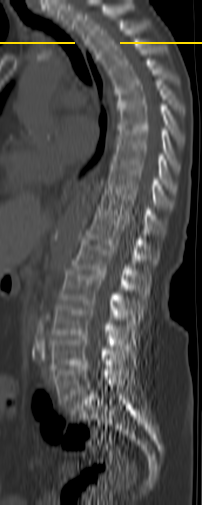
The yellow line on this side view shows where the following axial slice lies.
The line runs through the body of T3.
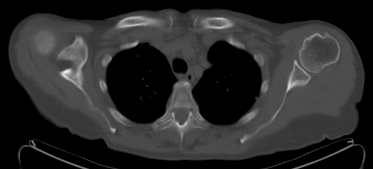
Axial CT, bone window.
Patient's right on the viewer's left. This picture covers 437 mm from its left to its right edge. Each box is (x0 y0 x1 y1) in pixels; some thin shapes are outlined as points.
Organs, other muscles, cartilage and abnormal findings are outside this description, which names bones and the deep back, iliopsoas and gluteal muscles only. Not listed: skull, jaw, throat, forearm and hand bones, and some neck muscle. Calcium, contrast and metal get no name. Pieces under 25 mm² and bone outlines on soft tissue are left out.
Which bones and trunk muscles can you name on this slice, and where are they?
Part of T2: (176 82 188 85). T3 vertebra: (170 85 194 107). Part of T4 at (155 112 205 130). Left 1st rib: (228 35 243 48). The left 2nd rib is at (254 55 263 65). Left 3rd rib: (261 81 267 93). Left 4th rib: (241 110 256 123) and (194 106 203 121). The right 1st rib is at (121 42 136 49). Right 2nd rib at (101 54 110 66). The right 3rd rib is at (98 77 106 92). Right 4th rib at (104 103 128 125) and (153 107 170 125). Left clavicle: (202 18 234 28). Right clavicle at (115 16 157 29). Left humerus: (299 33 339 72). Right humerus: (33 32 54 53). Left scapula: outline 295,59 309,73 308,81 291,88 286,93 275,120 242,142 243,135 251,133 268,121 281,103 287,74. Right scapula: outline 77,38 82,39 87,50 86,59 81,66 85,76 85,90 110,120 114,131 109,129 102,115 89,106 85,95 58,73 73,66 71,60 59,58 58,54. Left deep back muscles at (185 129 208 144). Right deep back muscles at (153 129 178 145).